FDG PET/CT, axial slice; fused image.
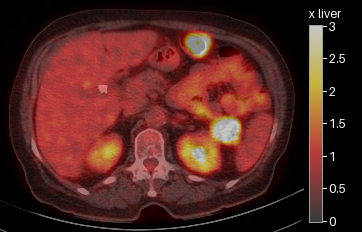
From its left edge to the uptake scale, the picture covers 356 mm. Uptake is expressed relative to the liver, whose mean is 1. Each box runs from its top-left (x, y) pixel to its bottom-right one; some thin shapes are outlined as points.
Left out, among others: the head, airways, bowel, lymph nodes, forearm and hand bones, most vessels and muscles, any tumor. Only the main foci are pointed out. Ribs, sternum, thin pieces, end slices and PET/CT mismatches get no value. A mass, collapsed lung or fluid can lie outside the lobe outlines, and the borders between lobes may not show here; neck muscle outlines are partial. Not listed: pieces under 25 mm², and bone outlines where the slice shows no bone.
The slice passes through the abdomen.
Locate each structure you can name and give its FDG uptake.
Left adrenal at (173, 113) to (186, 119). The left kidney is at (176, 130) to (221, 171), about 1.8 x liver. Right kidney (86, 133) to (121, 171): about 1.6 x liver. The liver is at (36, 30) to (157, 176), here 1.0 times the whole liver's mean. Pancreas, (126, 69) to (161, 105), about 0.7 x liver. Spleen (235, 113) to (271, 170): about 0.9 x liver. The stomach with its contents is at (149, 46) to (179, 71), about 0.9 x liver. Aorta (145, 107) to (164, 127): about 0.8 x liver. IVC at (122, 101) to (140, 115). The left paraspinal muscles are at (158, 174) to (207, 201), about 0.3 x liver. Right paraspinal muscles (95, 179) to (145, 205): about 0.3 x liver. The vertebrae (parts of two levels) are at (127, 129) to (176, 181) and (139, 172) to (147, 179) and (153, 172) to (161, 177) and (148, 186) to (155, 196), about 0.7 x liver. Right ribs at (31, 139) to (40, 159) and (103, 177) to (116, 183) and (77, 188) to (88, 194). Left ribs: (270, 127) to (276, 140) and (188, 176) to (203, 180) and (226, 179) to (238, 188).
On PET there is increased uptake at (183, 145) to (209, 169), in or next to the left kidney (peak above the display maximum of 3 x liver). On PET there is increased uptake at (103, 147) to (113, 156), in or next to the right kidney (up to 2.4 x liver).
Further areas of uptake in the abdomen or pelvis: (211, 117) to (239, 142) and (185, 34) to (210, 56); highest among them: peak above the display maximum of 3 x liver.